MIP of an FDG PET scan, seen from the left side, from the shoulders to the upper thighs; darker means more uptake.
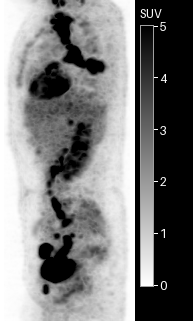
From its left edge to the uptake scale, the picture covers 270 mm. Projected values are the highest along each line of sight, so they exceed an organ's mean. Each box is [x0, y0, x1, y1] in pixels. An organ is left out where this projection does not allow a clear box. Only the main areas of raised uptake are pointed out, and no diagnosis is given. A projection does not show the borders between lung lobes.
From top to bottom:
Heart: [22, 50, 82, 102]; peak above SUV 5, the top of the scale
Urinary bladder: [38, 256, 79, 288]; peak above SUV 5, the top of the scale
Kidney region: [50, 116, 96, 185]; peak above SUV 5, the top of the scale
Increased uptake at the level of the chest covers [48, 11, 105, 75] (peak above SUV 5, the top of the scale). There is a focus of increased uptake at the level of the lower neck (peak above SUV 5, the top of the scale), at [51, 0, 58, 6]. A focus of increased uptake lies at the level of the lower neck, at [59, 0, 66, 6]; peak above SUV 5, the top of the scale.
Further areas of uptake project over the abdomen or pelvis at [53, 232, 75, 262], [46, 148, 68, 188], [50, 196, 72, 228], [37, 242, 54, 260] and [42, 283, 48, 294]; highest among them: peak above SUV 5, the top of the scale.